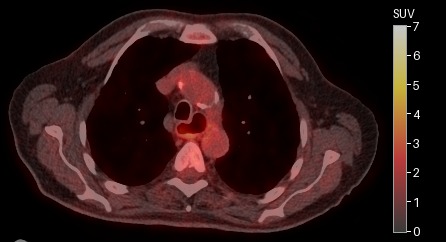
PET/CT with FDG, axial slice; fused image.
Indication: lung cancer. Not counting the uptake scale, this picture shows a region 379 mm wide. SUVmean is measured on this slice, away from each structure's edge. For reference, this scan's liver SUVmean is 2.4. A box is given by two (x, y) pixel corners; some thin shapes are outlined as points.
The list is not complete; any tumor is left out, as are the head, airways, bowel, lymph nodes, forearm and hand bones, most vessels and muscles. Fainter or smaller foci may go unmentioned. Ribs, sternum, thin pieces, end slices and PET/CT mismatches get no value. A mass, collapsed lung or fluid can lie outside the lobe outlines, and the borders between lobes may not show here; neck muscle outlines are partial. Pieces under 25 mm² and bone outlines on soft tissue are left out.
The slice passes through the chest.
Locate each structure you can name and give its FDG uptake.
| Structure | Location | Uptake |
|---|---|---|
| left upper lobe | (216, 40)-(298, 193) | SUVmean about 0.3, well below the liver |
| right upper lobe | (86, 37)-(195, 184) | SUVmean about 0.3, well below the liver |
| aorta | (182, 73)-(215, 109) and (202, 125)-(229, 158) | SUVmean about 1.9, below the liver |
| left deep back muscles | (194, 190)-(224, 210) | SUVmean about 0.8 |
| right deep back muscles | (151, 188)-(184, 209) | SUVmean about 0.9 |
| left scapula | outline (329, 150) (336, 152) (338, 157) (324, 168) (318, 180) (308, 189) (293, 195) (283, 206) (283, 215) (270, 215) (259, 220) (265, 210) (277, 208) (292, 194) (310, 185) (318, 177) (324, 155) | - |
| right scapula | outline (53, 125) (62, 132) (61, 151) (66, 160) (79, 171) (93, 191) (108, 201) (109, 209) (98, 200) (79, 197) (84, 192) (85, 185) (62, 158) (58, 140) (46, 131) (46, 127) | - |
| sternum | (181, 25)-(215, 43) | - |
| vertebra | (174, 142)-(204, 172) and (166, 177)-(207, 195) | SUVmean about 2.2 |
| right ribs | (105, 26)-(145, 82) and (80, 122)-(85, 145) and (85, 154)-(95, 173) and (106, 182)-(127, 193) | - |
| left ribs | (249, 29)-(281, 73) and (300, 122)-(306, 145) and (290, 159)-(301, 179) and (259, 188)-(282, 202) | - |